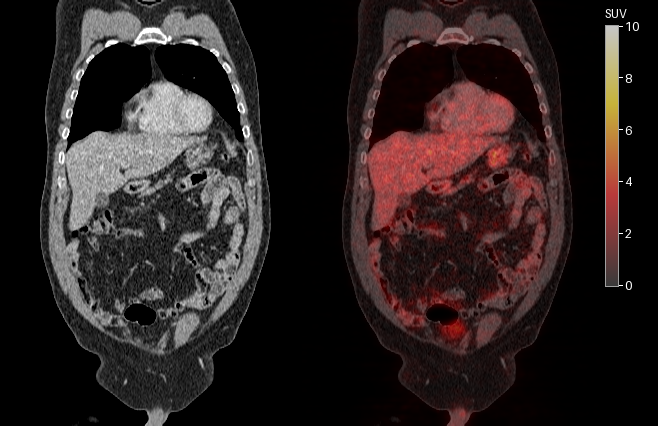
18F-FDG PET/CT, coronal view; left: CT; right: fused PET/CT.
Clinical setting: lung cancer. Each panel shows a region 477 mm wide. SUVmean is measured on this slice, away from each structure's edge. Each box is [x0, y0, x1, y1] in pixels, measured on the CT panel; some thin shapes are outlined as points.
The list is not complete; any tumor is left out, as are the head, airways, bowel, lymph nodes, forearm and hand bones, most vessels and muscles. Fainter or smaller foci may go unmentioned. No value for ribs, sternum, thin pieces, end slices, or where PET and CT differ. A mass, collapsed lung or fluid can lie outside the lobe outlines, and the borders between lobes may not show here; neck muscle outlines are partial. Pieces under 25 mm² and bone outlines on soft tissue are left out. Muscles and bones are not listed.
The plane lies in the front part of the trunk.
Outlined structures:
Gallbladder: [95, 193, 108, 205]; SUVmean 1.5, below the liver
Liver: [65, 131, 198, 230]; SUVmean 2.7
Right middle lobe: [68, 90, 134, 144]; SUVmean 0.4, well below the liver
Left upper lobe: [155, 45, 241, 140]; SUVmean 0.4, well below the liver
Right upper lobe: [78, 43, 150, 93]; SUVmean 0.4, well below the liver
Pancreas: outline 166,175 169,175 171,178 170,181 162,183 158,189 154,190 150,194 141,194 145,188 150,188 158,180 163,180
Stomach: [185, 143, 212, 168] and [131, 180, 149, 190]; SUVmean 3.0; in or next to it: peak SUV 5.0 in this picture
Myocardium: [173, 94, 213, 132]; SUVmean 2.2, below the liver
Right atrium: [126, 111, 134, 121]
Left ventricle: [183, 99, 207, 127]; SUVmean 2.0, below the liver
Right ventricle: [139, 81, 186, 136]; SUVmean 1.9, below the liver
Portal and splenic vein: [121, 163, 128, 168]